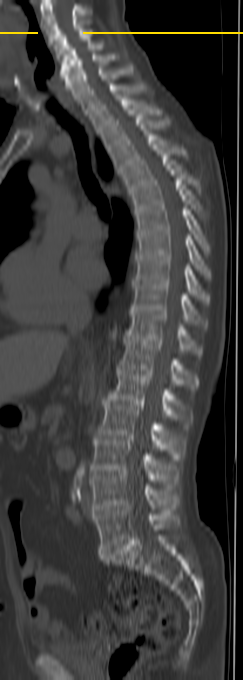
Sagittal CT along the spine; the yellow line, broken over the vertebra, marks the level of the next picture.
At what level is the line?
The line crosses the C3 vertebral body.
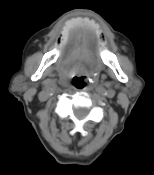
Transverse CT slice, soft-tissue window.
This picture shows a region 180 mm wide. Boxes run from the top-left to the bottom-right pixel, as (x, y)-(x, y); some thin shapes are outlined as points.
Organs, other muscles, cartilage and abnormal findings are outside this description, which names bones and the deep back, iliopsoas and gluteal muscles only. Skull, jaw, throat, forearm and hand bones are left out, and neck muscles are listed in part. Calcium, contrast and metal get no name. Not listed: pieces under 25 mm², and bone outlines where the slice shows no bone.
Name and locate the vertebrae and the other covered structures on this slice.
| Structure | Location |
|---|---|
| C3 vertebra | (57, 92)-(90, 116) |
| part of C4 | outline (96, 108) (100, 109) (101, 117) (98, 121) (88, 119) (82, 124) (81, 127) (86, 134) (83, 135) (79, 131) (71, 134) (70, 132) (75, 127) (71, 116) (80, 121) |